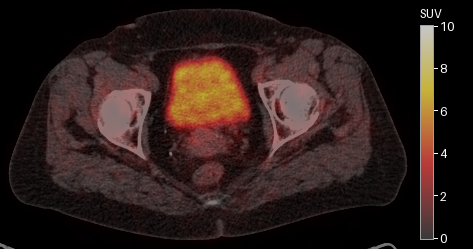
PET/CT with FDG, axial view; PET fused with CT.
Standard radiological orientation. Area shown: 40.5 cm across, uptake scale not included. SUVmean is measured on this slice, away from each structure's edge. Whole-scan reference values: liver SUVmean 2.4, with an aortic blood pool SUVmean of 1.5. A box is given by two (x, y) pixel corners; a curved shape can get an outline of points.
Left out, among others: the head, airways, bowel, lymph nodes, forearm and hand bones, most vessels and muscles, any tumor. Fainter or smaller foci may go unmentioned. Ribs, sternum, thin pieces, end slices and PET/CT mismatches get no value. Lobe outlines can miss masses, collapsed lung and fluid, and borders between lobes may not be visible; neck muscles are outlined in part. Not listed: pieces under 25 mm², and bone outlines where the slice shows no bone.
The slice passes through the pelvis.
| Structure | Location | Uptake |
|---|---|---|
| urinary bladder | (167, 56)-(249, 125) | peak SUV 6.9 in this picture |
| left external iliac or femoral artery | (263, 56)-(274, 65) | - |
| right external iliac or femoral artery | (135, 63)-(147, 73) | - |
| left external iliac or femoral vein | (252, 65)-(264, 81) | - |
| right external iliac or femoral vein | (146, 71)-(157, 88) | - |
| left gluteus maximus | (237, 129)-(368, 208) | SUVmean 0.6 |
| right gluteus maximus | (49, 143)-(188, 215) | SUVmean 0.5 |
| left gluteus medius | (337, 89)-(354, 135) | - |
| right gluteus medius | (49, 83)-(77, 145) | SUVmean 0.7 |
| left gluteus minimus | (325, 74)-(339, 119) | - |
| right gluteus minimus | (75, 103)-(99, 138) | SUVmean 0.8 |
| left iliopsoas | (269, 48)-(314, 79) | SUVmean 0.8 |
| right iliopsoas | (97, 59)-(144, 87) | SUVmean 0.7 |
| left hip bone around the acetabulum | outline (271, 80) (287, 80) (282, 104) (289, 114) (316, 114) (307, 130) (283, 142) (271, 155) (274, 128) (257, 87) (258, 82) | SUVmean 1.0 |
| right ilium and acetabulum | (100, 88)-(151, 158) | SUVmean 1.0 |
| coccyx or lowest sacrum | (206, 194)-(217, 204) | - |
| left femur | (280, 82)-(318, 122) | SUVmean 0.7 |
| right femur | (98, 100)-(128, 125) | SUVmean 0.6 |